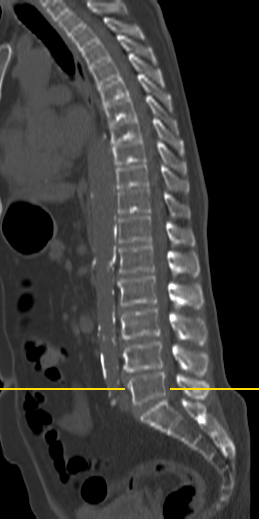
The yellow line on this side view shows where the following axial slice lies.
Level: L5.
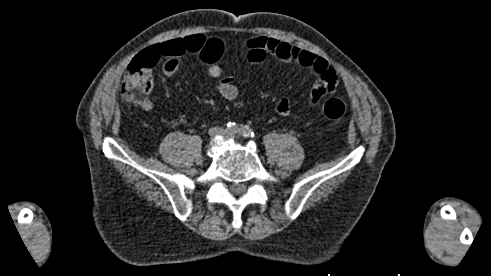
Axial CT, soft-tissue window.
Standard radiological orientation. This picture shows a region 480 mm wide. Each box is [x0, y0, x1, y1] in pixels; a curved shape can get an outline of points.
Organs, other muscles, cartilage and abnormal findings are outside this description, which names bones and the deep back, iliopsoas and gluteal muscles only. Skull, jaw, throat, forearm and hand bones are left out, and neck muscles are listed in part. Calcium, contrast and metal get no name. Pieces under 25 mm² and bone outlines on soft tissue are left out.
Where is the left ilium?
Outline 361,145 363,152 357,163 318,184 303,202 299,214 294,218 287,217 284,209 296,182 334,167.
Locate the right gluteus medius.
Outline 113,161 128,165 154,182 168,199 168,209 159,208 124,180 113,169.
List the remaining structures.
Right iliopsoas: [127, 133, 202, 171]
Left deep back muscles: [244, 205, 283, 237]
Left psoas: [264, 133, 302, 171]
L5 vertebra: [200, 142, 274, 181] and outline 220,188 236,201 252,188 263,199 263,203 247,203 240,212 239,226 233,226 233,212 229,205 223,201 210,201
Right ilium: outline 107,136 138,164 166,175 182,175 183,194 191,202 191,212 186,220 176,217 169,196 154,178 125,161 104,154 103,141
Right deep back muscles: [193, 199, 231, 237]
Left gluteus medius: [306, 173, 349, 208]
Sacrum: [183, 176, 194, 187]